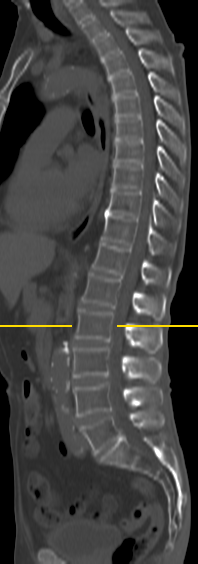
Sagittal CT along the spine; the yellow line, broken over the vertebra, marks the level of the next picture.
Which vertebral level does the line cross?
The line crosses the L2 vertebral body.
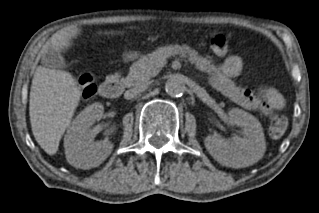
Transverse CT slice, soft-tissue window.
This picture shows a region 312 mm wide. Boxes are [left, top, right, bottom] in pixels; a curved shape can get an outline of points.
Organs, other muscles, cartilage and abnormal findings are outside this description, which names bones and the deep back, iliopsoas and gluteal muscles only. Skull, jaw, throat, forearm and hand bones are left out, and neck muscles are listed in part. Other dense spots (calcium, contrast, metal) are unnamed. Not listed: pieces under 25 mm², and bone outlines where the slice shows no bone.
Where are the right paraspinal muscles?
At [92, 158, 154, 191].
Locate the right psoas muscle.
At [123, 115, 131, 140].
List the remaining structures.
Left rib 11: [281, 141, 288, 151]
Left rib 10: [295, 104, 299, 116]
Left paraspinal muscles: [164, 157, 226, 191]
Left psoas muscle: [184, 113, 194, 140]
L2: outline 152,100 170,101 176,106 177,139 199,152 171,149 161,152 157,172 159,183 155,183 157,157 154,151 131,149 118,152 140,140 141,109
Right rib 11: [26, 135, 33, 145]